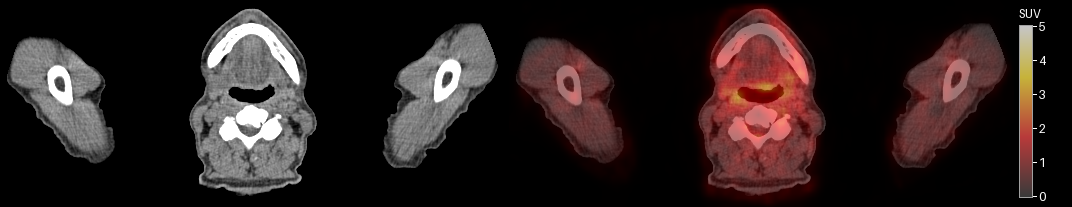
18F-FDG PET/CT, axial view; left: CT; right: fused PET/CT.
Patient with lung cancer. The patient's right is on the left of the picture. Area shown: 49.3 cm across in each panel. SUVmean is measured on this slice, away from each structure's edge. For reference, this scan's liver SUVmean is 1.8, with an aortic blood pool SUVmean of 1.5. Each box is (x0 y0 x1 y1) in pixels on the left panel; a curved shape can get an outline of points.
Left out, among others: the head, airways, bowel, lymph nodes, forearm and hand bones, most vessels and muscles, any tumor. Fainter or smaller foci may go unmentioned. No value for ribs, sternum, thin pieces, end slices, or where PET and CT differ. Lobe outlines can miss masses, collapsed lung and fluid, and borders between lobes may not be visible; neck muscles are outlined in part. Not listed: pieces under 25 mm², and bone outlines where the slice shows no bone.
Level of the middle cervical spine.
[{"structure": "left humerus", "location": "(433 59 460 102)", "uptake": "mean SUV 0.8"}, {"structure": "right humerus", "location": "(48 65 72 104)", "uptake": "mean SUV 0.8"}, {"structure": "cervical vertebrae (parts of two levels)", "location": "(240 106 264 122) and outline 264,113 264,121 275,119 277,126 267,130 266,134 271,138 262,136 250,147 237,136 224,139 219,132 229,118 240,133 252,137 261,131 264,123 254,123 and (236 114 245 124) and (267 127 280 137)", "uptake": "mean SUV 1.4"}]
A focus of increased uptake lies at the level of the middle of the neck, right of the midline, in front of the spine, at (224 92 231 102); SUV up to 3.0 here.